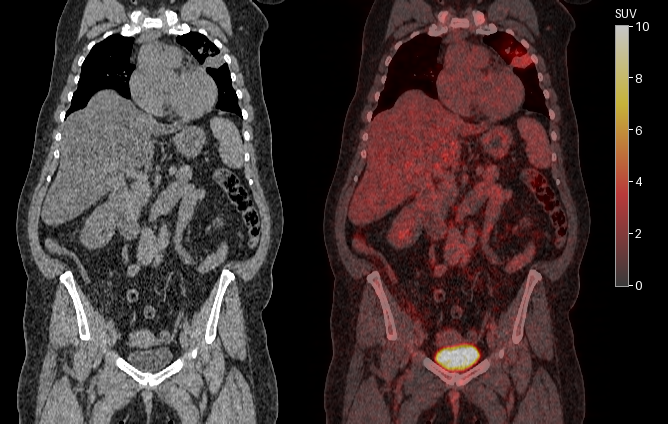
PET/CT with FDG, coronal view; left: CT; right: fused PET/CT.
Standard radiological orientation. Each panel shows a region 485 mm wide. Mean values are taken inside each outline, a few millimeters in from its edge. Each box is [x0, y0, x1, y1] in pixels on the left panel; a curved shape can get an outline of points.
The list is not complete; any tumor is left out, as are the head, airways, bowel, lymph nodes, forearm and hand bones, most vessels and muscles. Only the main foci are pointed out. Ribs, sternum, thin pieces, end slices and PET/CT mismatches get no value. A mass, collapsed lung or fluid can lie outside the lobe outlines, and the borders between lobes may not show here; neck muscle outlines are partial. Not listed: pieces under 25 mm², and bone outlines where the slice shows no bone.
The plane lies in the middle of the trunk.
| Structure | Location | Uptake |
|---|---|---|
| urinary bladder | [127, 347, 172, 372] | peak over SUV 10, where the scale ends |
| left kidney | [216, 220, 220, 224] | - |
| right kidney | [80, 203, 114, 249] | SUVmean about 1.8 |
| liver | [41, 90, 182, 224] | SUVmean about 2.0 |
| left lower lobe | [221, 109, 241, 115] | - |
| right lower lobe | outline 90,96 88,100 86,101 86,104 82,108 79,108 78,110 74,110 73,112 70,112 67,115 65,115 67,111 69,110 72,101 79,101 80,99 89,98 | - |
| right middle lobe | [72, 66, 134, 100] | SUVmean about 0.5 |
| left upper lobe | [206, 64, 238, 110] and [176, 32, 218, 63] | SUVmean about 0.8 |
| right upper lobe | [81, 36, 132, 68] | SUVmean about 0.5 |
| pancreas | [126, 180, 150, 215] and [175, 165, 191, 181] | SUVmean about 1.6 |
| spleen | [210, 118, 243, 168] | SUVmean about 1.8 |
| stomach | [173, 126, 205, 157] | SUVmean about 1.6 |
| myocardium | outline 188,68 200,69 206,73 215,84 216,95 214,104 207,112 192,119 180,119 168,112 168,96 174,108 183,113 197,111 209,98 209,84 202,80 200,76 188,76 187,78 178,78 176,76 177,71 | SUVmean about 1.3 |
| right atrium | [129, 69, 163, 113] | SUVmean about 1.6 |
| left ventricle | [166, 77, 208, 112] | SUVmean about 1.6 |
| aorta | [138, 49, 170, 83] and [159, 225, 167, 245] | SUVmean about 1.5 |
| left common iliac artery | [154, 255, 160, 267] | - |
| left external iliac artery | [184, 319, 186, 329] | - |
| right common iliac artery | [148, 244, 159, 260] | - |
| right iliac artery | [127, 263, 138, 277] | SUVmean about 2.0 |
| right external iliac artery | [108, 321, 112, 329] | - |
| left external iliac or femoral vein | [179, 330, 187, 348] | SUVmean about 1.4 |
| right external iliac or femoral vein | [109, 328, 116, 346] | - |
| right common iliac vein | [138, 253, 143, 258] | - |
| inferior vena cava | [138, 227, 153, 249] and [146, 114, 151, 119] | SUVmean about 2.0 |
| portal and splenic vein | [124, 169, 147, 179] and [168, 167, 175, 175] | - |
| pulmonary artery | [162, 47, 179, 67] | SUVmean about 1.6 |
| left gluteus medius | [226, 283, 243, 340] | SUVmean about 0.7 |
| right gluteus medius | [49, 296, 64, 337] | SUVmean about 0.8 |
| left gluteus minimus | [218, 302, 231, 348] | SUVmean about 0.7 |
| right gluteus minimus | [65, 293, 75, 335] | SUVmean about 0.8 |
| left iliopsoas | outline 218,278 217,297 214,300 214,305 206,321 202,336 202,342 209,357 212,358 218,355 223,360 220,384 213,391 206,380 203,364 196,347 191,346 189,342 185,325 190,322 199,310 | SUVmean about 0.8 |
| right iliopsoas | outline 79,293 90,302 90,305 102,317 109,330 108,340 99,347 93,356 90,372 83,380 77,380 72,369 73,362 77,356 89,356 91,354 91,330 81,305 | SUVmean about 0.9 |
| left ilium | outline 224,268 231,272 233,279 226,285 221,296 217,322 215,323 214,339 211,342 206,342 206,328 218,297 220,276 | SUVmean about 1.5 |
| left pubic bone | [148, 360, 181, 385] | SUVmean about 2.0 |
| left hip bone around the acetabulum | [192, 349, 195, 355] | - |
| right ilium | outline 67,270 72,276 76,294 83,311 88,330 88,339 81,339 79,335 79,325 77,324 77,313 73,298 69,294 65,283 60,282 60,276 | SUVmean about 1.6 |
| right pubic bone | outline 118,358 122,358 136,370 146,373 146,384 140,384 125,370 121,369 117,363 | SUVmean about 1.8 |
| left clavicle | [165, 11, 176, 25] | SUVmean about 2.2 |
| right clavicle | [131, 11, 139, 23] | - |
| sternum | [138, 17, 161, 31] | - |
| right ribs | [104, 32, 111, 37] and [88, 41, 93, 50] and [79, 56, 83, 65] and [75, 75, 78, 83] and [68, 92, 72, 100] and [60, 113, 64, 121] and [56, 133, 59, 140] and [54, 150, 58, 157] and [46, 176, 50, 181] | - |
| left ribs | [179, 24, 188, 33] and [199, 30, 205, 35] and [213, 39, 220, 48] and [224, 54, 229, 63] and [230, 73, 234, 82] and [236, 90, 241, 98] and [242, 111, 247, 119] and [244, 133, 248, 140] and [244, 154, 248, 158] and [249, 180, 251, 183] | - |
There is a focus of increased uptake in the chest, left of the midline, next to the left upper lobe and a left rib (peak SUV 3.7 in this picture), at [204, 51, 225, 67].